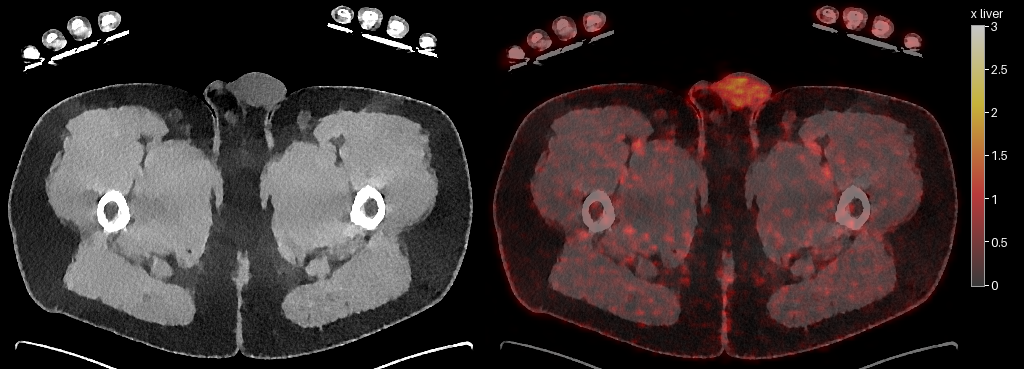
[18F]FDG PET/CT, axial view; CT on the left, PET fused with CT on the right.
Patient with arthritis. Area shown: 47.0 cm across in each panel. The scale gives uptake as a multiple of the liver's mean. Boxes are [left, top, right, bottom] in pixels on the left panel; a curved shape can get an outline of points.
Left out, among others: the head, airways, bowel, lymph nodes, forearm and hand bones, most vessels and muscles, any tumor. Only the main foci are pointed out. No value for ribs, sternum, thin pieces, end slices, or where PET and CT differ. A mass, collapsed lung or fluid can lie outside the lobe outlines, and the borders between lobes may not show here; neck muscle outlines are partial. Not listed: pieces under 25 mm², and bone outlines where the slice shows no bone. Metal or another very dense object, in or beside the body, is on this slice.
Upper thighs.
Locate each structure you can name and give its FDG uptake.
| Structure | Location | Uptake |
|---|---|---|
| left gluteus maximus | [290, 238, 404, 323] | mean uptake 0.3 times the liver's |
| right gluteus maximus | [76, 244, 189, 322] | mean uptake 0.3 times the liver's |
| left femur | [351, 185, 385, 228] | mean uptake 0.3 times the liver's |
| right femur | [96, 189, 130, 231] | mean uptake 0.3 times the liver's |